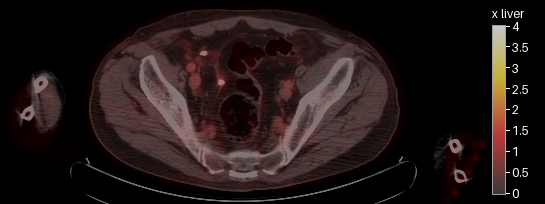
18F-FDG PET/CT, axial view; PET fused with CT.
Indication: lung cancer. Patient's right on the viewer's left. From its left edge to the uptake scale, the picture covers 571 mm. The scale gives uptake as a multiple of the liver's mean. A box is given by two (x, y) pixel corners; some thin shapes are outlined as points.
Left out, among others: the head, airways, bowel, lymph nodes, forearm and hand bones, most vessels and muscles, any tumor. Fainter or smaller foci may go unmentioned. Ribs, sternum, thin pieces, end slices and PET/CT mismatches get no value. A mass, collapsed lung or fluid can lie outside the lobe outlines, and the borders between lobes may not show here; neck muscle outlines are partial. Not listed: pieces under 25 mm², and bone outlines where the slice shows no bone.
Pelvis.
The left iliac artery is at (285, 80)-(292, 87). Right iliac artery at (186, 63)-(194, 71). Left iliac vein: (279, 86)-(290, 99). Right iliac vein: (189, 74)-(199, 89). Left gluteus maximus, outline (357, 130) (365, 133) (358, 143) (302, 173) (282, 176) (284, 171) (321, 144), about 0.2 x liver. Right gluteus maximus outline (117, 127) (168, 145) (196, 162) (207, 176) (200, 178) (188, 174) (142, 152) (124, 141) (118, 135): about 0.3 x liver. Left gluteus medius outline (374, 75) (380, 77) (384, 89) (377, 116) (357, 127) (317, 140) (317, 135) (340, 112) (364, 95): about 0.2 x liver. Right gluteus medius, outline (110, 69) (117, 70) (119, 86) (124, 95) (145, 117) (168, 133) (169, 138) (147, 130) (122, 127) (108, 118) (102, 102) (102, 79), about 0.3 x liver. The left gluteus minimus is at outline (361, 66) (370, 70) (361, 92) (335, 115) (324, 119) (329, 106) (350, 87), about 0.2 x liver. Right gluteus minimus, outline (125, 61) (133, 65) (139, 88) (162, 120) (146, 113) (126, 90) (121, 73) (121, 65), about 0.3 x liver. Left iliopsoas muscle, outline (344, 46) (351, 49) (348, 56) (338, 59) (311, 89) (303, 91) (299, 88) (295, 76) (300, 67) (309, 68) (328, 53), about 0.2 x liver. Right iliopsoas muscle outline (140, 46) (158, 52) (182, 70) (185, 76) (182, 87) (175, 88) (165, 78) (151, 55) (138, 55) (135, 49): about 0.3 x liver. Left iliac bone outline (345, 58) (353, 61) (348, 86) (327, 108) (296, 153) (285, 163) (287, 154) (284, 137) (300, 101) (324, 80) (339, 60): about 0.2 x liver. Right iliac bone outline (148, 56) (153, 56) (162, 76) (182, 96) (192, 131) (200, 144) (199, 153) (190, 151) (143, 91) (139, 77) (140, 64): about 0.2 x liver. Sacrum, (201, 140)-(285, 177), about 0.2 x liver.